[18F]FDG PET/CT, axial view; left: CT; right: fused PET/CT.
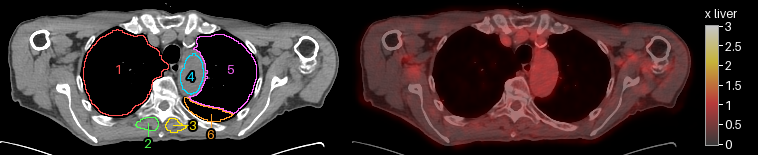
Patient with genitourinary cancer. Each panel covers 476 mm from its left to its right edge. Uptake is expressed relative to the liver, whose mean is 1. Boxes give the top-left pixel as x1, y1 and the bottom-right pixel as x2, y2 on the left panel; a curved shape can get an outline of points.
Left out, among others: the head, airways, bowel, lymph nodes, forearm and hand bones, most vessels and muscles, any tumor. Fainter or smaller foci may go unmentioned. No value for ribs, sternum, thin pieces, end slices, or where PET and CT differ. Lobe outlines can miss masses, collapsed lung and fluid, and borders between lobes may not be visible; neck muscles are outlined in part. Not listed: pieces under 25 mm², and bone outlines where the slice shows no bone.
Chest.
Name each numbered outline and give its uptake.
1: right upper lobe, mean uptake 0.1 times the liver's
2: right deep back muscles, mean uptake 0.5 times the liver's
3: left deep back muscles, mean uptake 0.5 times the liver's
4: aorta, mean uptake 0.9 times the liver's
5: left upper lobe, mean uptake 0.1 times the liver's
6: left lower lobe, mean uptake 0.2 times the liver's
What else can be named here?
Left clavicle: x1=185 y1=14 x2=196 y2=33
Right clavicle: x1=141 y1=15 x2=159 y2=32; mean uptake 0.4 times the liver's
Left humerus: x1=294 y1=36 x2=318 y2=72; mean uptake 0.3 times the liver's
Right humerus: x1=30 y1=29 x2=49 y2=50; mean uptake 0.2 times the liver's
Left scapula: outline 275,76 279,78 285,77 286,81 271,91 266,108 240,135 239,132 246,128 265,107 270,93 272,79
Right scapula: outline 65,83 69,87 70,107 74,116 81,127 93,136 96,141 77,124 70,110 67,96 57,90 58,84
Sternum: x1=156 y1=16 x2=185 y2=28
Vertebrae (parts of two levels): x1=155 y1=77 x2=177 y2=96 and outline 155,93 173,99 175,109 187,121 183,123 175,116 168,116 162,122 154,114 141,116 141,113 154,105 and x1=159 y1=133 x2=162 y2=136; mean uptake 0.6 times the liver's
Right ribs: x1=122 y1=17 x2=139 y2=33 and x1=85 y1=36 x2=95 y2=49 and x1=77 y1=76 x2=81 y2=91 and x1=143 y1=94 x2=152 y2=106 and x1=82 y1=100 x2=89 y2=110 and x1=92 y1=116 x2=112 y2=125
Left ribs: x1=204 y1=22 x2=219 y2=33 and x1=246 y1=40 x2=255 y2=53 and x1=255 y1=78 x2=261 y2=95 and outline 178,98 181,105 194,116 206,122 222,125 224,128 214,130 191,121 177,107 and x1=238 y1=108 x2=248 y2=120